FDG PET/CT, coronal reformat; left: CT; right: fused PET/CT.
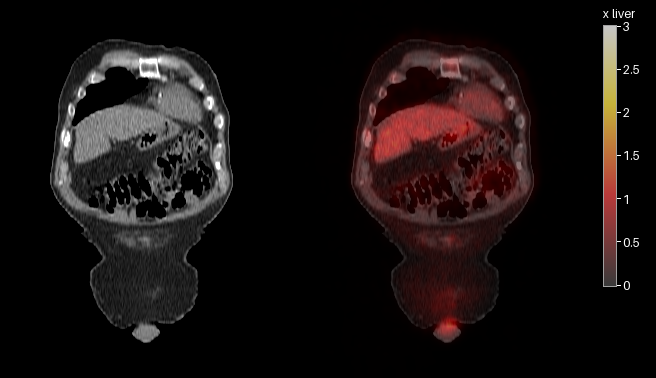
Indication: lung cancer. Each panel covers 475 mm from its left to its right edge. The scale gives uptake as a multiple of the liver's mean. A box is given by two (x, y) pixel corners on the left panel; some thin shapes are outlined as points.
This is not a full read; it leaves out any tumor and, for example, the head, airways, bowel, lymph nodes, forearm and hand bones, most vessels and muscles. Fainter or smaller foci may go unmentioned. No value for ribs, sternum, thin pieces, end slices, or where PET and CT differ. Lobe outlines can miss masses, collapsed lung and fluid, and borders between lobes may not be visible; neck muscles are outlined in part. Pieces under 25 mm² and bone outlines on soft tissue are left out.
The plane lies in the front part of the trunk.
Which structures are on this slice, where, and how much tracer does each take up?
| Structure | Location | Uptake |
|---|---|---|
| liver | (72, 106)-(166, 161) | here 0.9 times the whole liver's mean |
| right middle lobe | (72, 72)-(147, 124) | mean uptake 0.2 times the liver's |
| right upper lobe | (108, 69)-(125, 74) | - |
| stomach | (137, 119)-(180, 149) | mean uptake 0.8 times the liver's |
| right ventricle | (158, 87)-(201, 121) | mean uptake 0.5 times the liver's |
| sternum | (139, 56)-(158, 77) | - |
| right ribs | (78, 91)-(82, 96) and (69, 106)-(73, 115) and (61, 131)-(66, 140) | - |